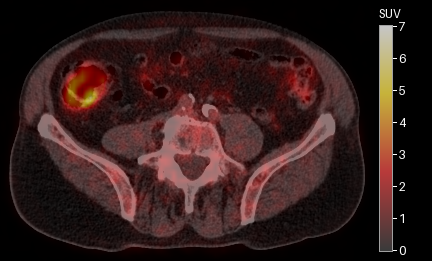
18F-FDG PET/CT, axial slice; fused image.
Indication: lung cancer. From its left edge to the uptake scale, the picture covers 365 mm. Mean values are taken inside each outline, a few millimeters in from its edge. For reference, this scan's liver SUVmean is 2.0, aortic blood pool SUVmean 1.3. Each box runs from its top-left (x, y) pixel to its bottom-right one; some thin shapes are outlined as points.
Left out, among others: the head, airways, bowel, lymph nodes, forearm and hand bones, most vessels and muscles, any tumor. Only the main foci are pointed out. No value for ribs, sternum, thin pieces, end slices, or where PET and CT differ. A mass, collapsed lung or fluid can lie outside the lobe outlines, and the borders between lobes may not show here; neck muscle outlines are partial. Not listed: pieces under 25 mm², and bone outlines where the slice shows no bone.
Pelvic level.
Left common iliac artery: (203, 104) to (219, 119). The right common iliac artery is at (178, 94) to (194, 110). The left iliac vein is at (184, 109) to (197, 119). Right iliac vein at (157, 106) to (180, 122). Left deep back muscles, (197, 191) to (236, 236), SUVmean 0.6. The right deep back muscles are at (140, 181) to (182, 234), SUVmean 0.5. The left gluteus medius is at (260, 141) to (331, 216), SUVmean 0.6. Right gluteus medius outline (47, 141) (96, 167) (113, 187) (116, 205) (104, 207) (64, 176) (44, 148): SUVmean 0.6. Left psoas, (220, 114) to (260, 157), SUVmean 0.7. Left iliacus: (261, 154) to (271, 160). The right psoas is at (104, 121) to (153, 156), SUVmean 0.7. The left ilium is at outline (321, 112) (330, 112) (333, 117) (333, 133) (308, 153) (284, 163) (273, 172) (260, 189) (253, 222) (241, 225) (241, 198) (249, 178) (258, 167) (299, 146) (311, 133), SUVmean 1.1. Right ilium outline (47, 112) (81, 149) (116, 164) (126, 175) (136, 197) (131, 222) (121, 216) (117, 191) (102, 170) (38, 131) (41, 115): SUVmean 1.1. The vertebra is at outline (175, 117) (211, 124) (216, 129) (223, 153) (242, 166) (226, 171) (217, 163) (214, 166) (217, 179) (197, 187) (191, 211) (186, 211) (183, 189) (166, 176) (161, 179) (166, 170) (163, 163) (138, 162) (138, 158) (160, 150) (166, 137) (166, 124), SUVmean 1.3.
Further areas of uptake in the abdomen or pelvis: (82, 91) to (95, 106) and (68, 80) to (75, 98); brightest of these: peak SUV 5.8 in this picture.